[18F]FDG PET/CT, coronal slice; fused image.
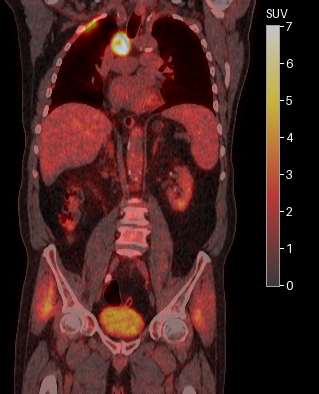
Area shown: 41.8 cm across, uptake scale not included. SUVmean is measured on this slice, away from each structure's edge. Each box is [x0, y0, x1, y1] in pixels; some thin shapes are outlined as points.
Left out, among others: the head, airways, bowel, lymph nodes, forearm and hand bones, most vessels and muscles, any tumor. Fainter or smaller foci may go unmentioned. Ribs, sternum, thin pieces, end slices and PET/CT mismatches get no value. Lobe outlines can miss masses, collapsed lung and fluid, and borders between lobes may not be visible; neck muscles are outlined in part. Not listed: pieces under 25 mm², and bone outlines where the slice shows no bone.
The plane lies in the middle of the trunk.
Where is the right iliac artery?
At [105, 274, 110, 282].
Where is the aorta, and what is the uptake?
At [127, 128, 141, 187] and [133, 38, 157, 48]; SUVmean about 1.7.
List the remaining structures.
Left adrenal gland: [153, 137, 162, 155]
Left ilium and acetabulum: outline 199,251 206,253 209,262 204,265 190,289 190,294 183,310 185,316 181,320 176,318 168,320 163,329 163,326 161,326 159,337 153,339 147,333 148,326 155,315 163,310 193,277; SUVmean about 1.1
Inferior vena cava: [111, 109, 116, 113] and [103, 137, 106, 145]
Left femur: [163, 319, 187, 340] and [182, 385, 195, 393]; SUVmean about 0.7
Left kidney: [166, 165, 192, 209]; SUVmean about 2.5
Left lower lobe: [156, 90, 213, 112]; SUVmean about 0.7
Left humerus: [206, 0, 232, 10]; SUVmean about 0.6
Stomach: [152, 122, 162, 132]
Left iliac vein: [135, 259, 147, 279] and [149, 293, 154, 305]
Spleen: [162, 105, 218, 168]; SUVmean about 2.0
Left gluteus minimus: [189, 281, 201, 329]; SUVmean about 1.8
Right gluteus minimus: [46, 268, 57, 309]; SUVmean about 2.7
Vertebrae (parts of four levels): [128, 199, 136, 202] and [120, 206, 147, 224] and [116, 227, 149, 245] and [117, 250, 140, 254]; SUVmean about 2.2
Right humerus: [45, 0, 56, 5]
Right iliac vein: [109, 255, 118, 269] and [95, 287, 101, 301]
Liver: [38, 103, 110, 185]; SUVmean about 2.0
Left upper lobe: [152, 19, 210, 95]; SUVmean about 0.5
Right iliopsoas: outline 111,210 115,214 115,235 110,256 88,307 83,307 78,301 78,296 64,279 59,263 76,276 83,275 90,236 93,234 97,223 and [57, 336, 67, 352]; SUVmean about 0.8
Left pubic bone: [122, 338, 138, 354]; SUVmean about 1.2
Right upper lobe: [60, 17, 115, 70]; SUVmean about 0.7
Right middle lobe: [51, 69, 101, 98]; SUVmean about 0.6
Right femur: [59, 313, 79, 335] and [39, 375, 56, 393]; SUVmean about 0.8
Left scapula: [211, 9, 223, 18] and [225, 62, 228, 85]
Left atrium: [109, 75, 150, 108]; SUVmean about 1.6
Right lower lobe: [48, 96, 101, 112]
Right adrenal gland: [109, 143, 112, 157]
Right gluteus medius: [31, 261, 45, 318]; SUVmean about 1.7
Portal and splenic vein: [174, 133, 183, 138]
Left clavicle: [172, 0, 180, 3]
Right ribs: [93, 15, 105, 22] and [76, 26, 84, 33] and [64, 43, 69, 50] and [56, 58, 61, 65] and [51, 75, 56, 82] and [46, 88, 50, 97] and [43, 107, 47, 115] and [35, 126, 40, 132] and [34, 146, 37, 153] and [32, 171, 36, 177]
Urinary bladder: [100, 308, 143, 337]; peak SUV 4.7 in this picture
Pulmonary artery: [111, 54, 161, 72]; SUVmean about 1.6
Left iliopsoas: [148, 201, 194, 309] and [177, 338, 192, 359]; SUVmean about 0.9
Left gluteus medius: [199, 265, 213, 325]; SUVmean about 1.6
Right hip bone: outline 50,244 54,246 56,264 75,299 85,310 92,313 100,331 109,340 119,343 119,352 113,354 98,333 93,333 92,335 81,333 75,317 66,314 62,310 64,302 62,301 56,278 46,257 43,256 43,250; SUVmean about 1.3
Left ribs: [172, 15, 182, 20] and [189, 24, 198, 33] and [201, 39, 206, 48] and [207, 53, 210, 61] and [209, 68, 213, 76] and [212, 84, 216, 93] and [213, 101, 217, 112] and [218, 126, 220, 134] and [221, 146, 223, 155] and [219, 171, 223, 179]
Increased uptake in or close to the urinary bladder lies at [103, 310, 135, 322], [109, 323, 135, 333] and [134, 317, 139, 322]; highest among them: peak SUV 4.6 in this picture.
There is a focus of increased uptake in the chest, right of the midline, next to the right upper lobe and the pulmonary artery (peak over SUV 7, where the scale ends), at [110, 30, 130, 55]. A focus of increased uptake lies in the chest, right of the midline, next to the right upper lobe and a right rib, at [79, 19, 97, 35]; peak SUV 5.6 in this picture.
There is increased uptake at [45, 306, 48, 310] (peak SUV 4.2 in this picture).